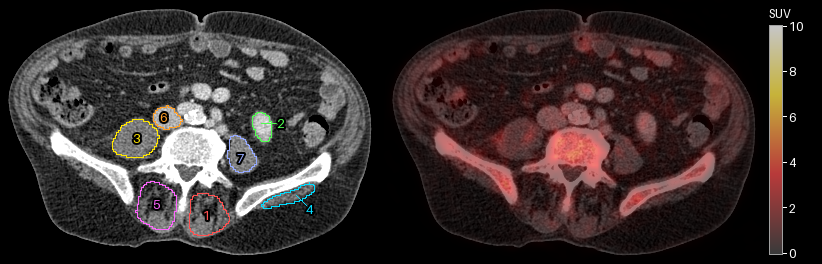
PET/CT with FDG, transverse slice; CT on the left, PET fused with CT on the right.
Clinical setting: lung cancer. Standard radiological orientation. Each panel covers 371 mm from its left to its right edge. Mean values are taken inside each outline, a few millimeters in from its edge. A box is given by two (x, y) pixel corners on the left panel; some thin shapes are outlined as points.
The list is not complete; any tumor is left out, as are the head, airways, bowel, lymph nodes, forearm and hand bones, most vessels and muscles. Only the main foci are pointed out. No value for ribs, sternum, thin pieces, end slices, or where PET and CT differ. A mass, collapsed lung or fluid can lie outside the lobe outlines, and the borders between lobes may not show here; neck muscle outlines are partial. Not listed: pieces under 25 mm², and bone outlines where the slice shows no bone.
Lower abdomen, at the iliac crests.
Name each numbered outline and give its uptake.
1: left deep back muscles, SUVmean about 0.6
2: left kidney
3: right psoas, SUVmean about 1.2
4: left gluteus medius
5: right deep back muscles, SUVmean about 0.6
6: inferior vena cava, SUVmean about 1.3
7: left psoas, SUVmean about 0.9
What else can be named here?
Left common iliac artery: (195, 112)-(205, 123)
Right common iliac artery: (186, 112)-(194, 123)
Right gluteus medius: outline (69, 159) (105, 176) (111, 184) (111, 194) (101, 191) (76, 174) (67, 163); SUVmean about 0.7
Left ilium: outline (323, 152) (329, 153) (331, 160) (328, 174) (322, 180) (304, 181) (293, 188) (267, 195) (245, 214) (237, 215) (235, 205) (247, 190) (291, 178); SUVmean about 2.2
Right ilium: outline (55, 130) (92, 158) (125, 168) (132, 189) (131, 203) (121, 198) (115, 185) (102, 172) (72, 155) (56, 154) (50, 146) (50, 135); SUVmean about 2.6
Vertebra: outline (189, 127) (214, 132) (225, 145) (216, 167) (231, 184) (226, 186) (222, 181) (213, 180) (207, 186) (203, 181) (195, 180) (189, 185) (181, 208) (183, 187) (179, 181) (167, 177) (165, 172) (144, 172) (138, 167) (157, 161) (163, 154) (166, 139) (173, 132); SUVmean about 3.3